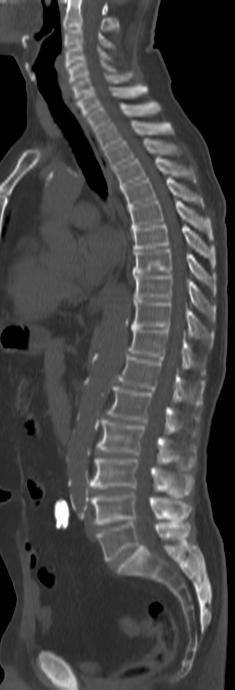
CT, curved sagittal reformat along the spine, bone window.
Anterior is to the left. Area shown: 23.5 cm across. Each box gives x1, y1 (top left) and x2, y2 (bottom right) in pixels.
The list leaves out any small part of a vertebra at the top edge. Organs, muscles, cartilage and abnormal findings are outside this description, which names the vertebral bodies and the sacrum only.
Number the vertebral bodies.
Vertebral levels from the top down:
C2: x1=63 y1=0 x2=82 y2=29 (cut by the top edge)
C3: x1=64 y1=30 x2=83 y2=44
C4: x1=66 y1=48 x2=83 y2=62
C5: x1=69 y1=63 x2=88 y2=79
C6: x1=74 y1=80 x2=91 y2=95
C7: x1=79 y1=93 x2=98 y2=111
T1: x1=89 y1=111 x2=108 y2=127
T2: x1=98 y1=127 x2=118 y2=146
T3: x1=106 y1=145 x2=132 y2=165
T4: x1=116 y1=163 x2=142 y2=184
T5: x1=124 y1=181 x2=154 y2=203
T6: x1=131 y1=204 x2=161 y2=224
T7: x1=134 y1=225 x2=168 y2=248
T8: x1=136 y1=251 x2=171 y2=272
T9: x1=137 y1=276 x2=172 y2=296
T10: x1=134 y1=303 x2=171 y2=326
T11: x1=132 y1=330 x2=168 y2=356
T12: x1=122 y1=357 x2=160 y2=386
L1: x1=111 y1=389 x2=151 y2=419
L2: x1=100 y1=423 x2=141 y2=452
L3: x1=94 y1=459 x2=137 y2=487
L4: x1=95 y1=494 x2=135 y2=521
L5: x1=98 y1=523 x2=136 y2=557
Sacrum and coccyx: x1=117 y1=543 x2=211 y2=680